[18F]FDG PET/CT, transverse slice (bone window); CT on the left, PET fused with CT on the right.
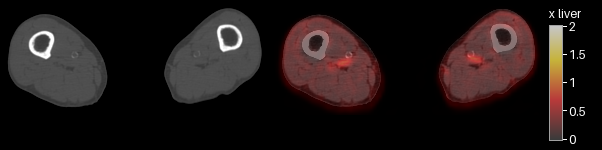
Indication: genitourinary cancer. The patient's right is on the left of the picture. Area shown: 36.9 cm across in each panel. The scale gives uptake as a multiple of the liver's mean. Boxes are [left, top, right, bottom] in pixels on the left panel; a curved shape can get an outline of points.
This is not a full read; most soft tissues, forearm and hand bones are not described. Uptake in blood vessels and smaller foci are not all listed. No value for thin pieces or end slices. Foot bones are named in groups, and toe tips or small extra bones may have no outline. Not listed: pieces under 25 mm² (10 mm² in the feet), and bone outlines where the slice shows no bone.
The slice passes through the thighs.
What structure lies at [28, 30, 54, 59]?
Right femur, mean uptake 0.1 times the liver's.
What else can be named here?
Left femur: [216, 23, 242, 52]; mean uptake 0.1 times the liver's